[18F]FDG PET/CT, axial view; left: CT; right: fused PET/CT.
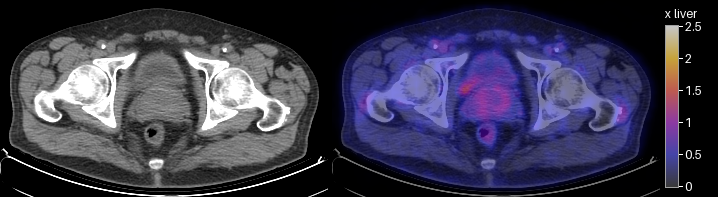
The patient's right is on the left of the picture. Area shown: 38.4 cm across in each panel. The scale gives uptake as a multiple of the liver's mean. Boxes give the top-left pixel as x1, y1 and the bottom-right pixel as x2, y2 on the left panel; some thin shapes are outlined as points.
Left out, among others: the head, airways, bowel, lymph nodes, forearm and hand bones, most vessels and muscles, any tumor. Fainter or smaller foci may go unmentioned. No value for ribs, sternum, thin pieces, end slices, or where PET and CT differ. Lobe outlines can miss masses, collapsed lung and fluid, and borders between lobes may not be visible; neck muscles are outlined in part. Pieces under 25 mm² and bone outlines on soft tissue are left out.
Pelvis.
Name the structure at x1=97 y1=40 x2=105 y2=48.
Right femoral artery.
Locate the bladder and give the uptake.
At x1=132 y1=53 x2=184 y2=88; up to 1.3 x liver.
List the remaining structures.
Right gluteus maximus: x1=25 y1=119 x2=138 y2=171; about 0.3 x liver
Right femoral vein: x1=106 y1=43 x2=114 y2=52
Left femoral vein: x1=211 y1=46 x2=220 y2=56
Left pelvic bone around the acetabulum: outline 184,52 228,64 212,78 210,84 216,97 237,112 232,117 210,128 201,129 208,106 206,77 188,61; about 0.4 x liver
Left iliopsoas muscle: x1=235 y1=49 x2=265 y2=82; about 0.3 x liver
Right femur: x1=35 y1=64 x2=107 y2=121; about 0.3 x liver
Left gluteus maximus: x1=177 y1=129 x2=293 y2=169; about 0.2 x liver
Left femur: x1=213 y1=67 x2=288 y2=130; about 0.2 x liver
Left femoral artery: x1=221 y1=43 x2=232 y2=52
Right pelvic bone around the acetabulum: outline 131,54 135,54 132,62 115,77 112,102 115,126 111,127 83,109 84,106 98,101 110,83 108,75 93,61; about 0.5 x liver
Right iliopsoas muscle: x1=61 y1=44 x2=91 y2=59; about 0.4 x liver
Coccyx or lowest sacrum: x1=149 y1=159 x2=162 y2=168
Right gluteus medius: x1=20 y1=79 x2=35 y2=107; about 0.5 x liver